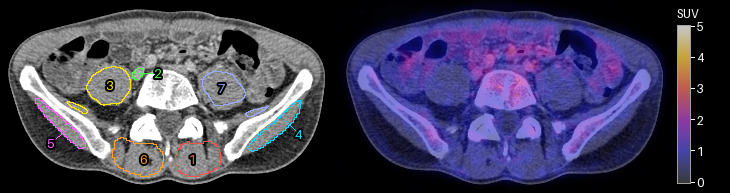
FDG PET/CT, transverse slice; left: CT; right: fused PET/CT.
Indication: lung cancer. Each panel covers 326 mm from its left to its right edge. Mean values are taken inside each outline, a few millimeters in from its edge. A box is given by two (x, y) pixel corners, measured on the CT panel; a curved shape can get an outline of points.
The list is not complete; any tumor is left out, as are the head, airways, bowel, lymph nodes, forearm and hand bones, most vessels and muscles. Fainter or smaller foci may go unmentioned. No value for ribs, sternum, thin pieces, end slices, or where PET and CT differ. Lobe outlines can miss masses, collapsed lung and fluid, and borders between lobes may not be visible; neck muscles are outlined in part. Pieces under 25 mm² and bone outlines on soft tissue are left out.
Lower abdomen, at the iliac crests.
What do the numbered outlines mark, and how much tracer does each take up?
1: left deep back muscles, SUVmean 0.8
2: right iliac vein
3: right psoas and iliacus, SUVmean 0.7
4: left gluteus medius, SUVmean 0.6
5: right gluteus medius, SUVmean 0.6
6: right deep back muscles, SUVmean 0.8
7: left psoas and iliacus, SUVmean 0.8
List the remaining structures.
Left iliac artery: (186, 61)-(196, 71)
Right iliac artery: (146, 55)-(156, 65)
Left iliac vein: (174, 64)-(186, 73)
Left ilium: outline (301, 69) (310, 71) (310, 88) (251, 137) (239, 156) (227, 159) (224, 148) (234, 139) (240, 124) (273, 109) (286, 96); SUVmean 1.3
Right ilium: outline (26, 64) (31, 64) (43, 87) (53, 97) (94, 124) (100, 137) (109, 144) (109, 151) (103, 159) (92, 153) (83, 135) (65, 117) (53, 110) (42, 97) (23, 88) (20, 75); SUVmean 1.2
Sacrum: (110, 126)-(117, 131)
Vertebra: (138, 71)-(196, 108) and (135, 121)-(159, 139) and (180, 123)-(196, 137) and (166, 143)-(168, 153); SUVmean 1.6